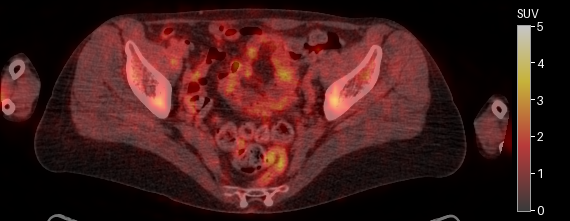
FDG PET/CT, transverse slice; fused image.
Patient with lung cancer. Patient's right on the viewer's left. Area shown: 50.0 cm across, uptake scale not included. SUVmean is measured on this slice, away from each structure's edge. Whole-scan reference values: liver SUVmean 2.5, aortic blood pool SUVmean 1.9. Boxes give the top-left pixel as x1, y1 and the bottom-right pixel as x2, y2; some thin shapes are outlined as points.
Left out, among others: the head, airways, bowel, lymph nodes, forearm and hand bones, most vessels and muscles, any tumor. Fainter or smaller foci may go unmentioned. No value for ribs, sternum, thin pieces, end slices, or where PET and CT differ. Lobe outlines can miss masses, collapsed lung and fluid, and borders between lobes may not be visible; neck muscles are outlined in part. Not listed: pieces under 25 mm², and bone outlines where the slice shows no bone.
The slice passes through the pelvis.
[{"structure": "right external iliac artery", "location": "x1=171 y1=38 x2=177 y2=44"}, {"structure": "left external iliac vein", "location": "x1=308 y1=64 x2=317 y2=78"}, {"structure": "right external iliac vein", "location": "x1=178 y1=44 x2=188 y2=57"}, {"structure": "left gluteus maximus", "location": "outline 414,115 419,116 420,123 413,134 355,147 335,158 316,177 300,180 306,162 332,136 369,122", "uptake": "mean SUV 0.6"}, {"structure": "right gluteus maximus", "location": "outline 75,105 95,115 157,132 179,142 202,162 222,194 204,188 173,161 145,147 84,134 75,121", "uptake": "mean SUV 0.7"}, {"structure": "left gluteus medius", "location": "outline 403,39 413,42 424,68 425,100 419,111 402,118 374,118 343,126 343,122 361,108 397,86 401,77 397,44", "uptake": "mean SUV 0.8"}, {"structure": "right gluteus medius", "location": "x1=75 y1=39 x2=130 y2=117 and x1=135 y1=118 x2=151 y2=126", "uptake": "mean SUV 0.7"}, {"structure": "left gluteus minimus", "location": "outline 392,42 397,47 397,72 393,83 370,103 354,107 355,102 370,92 380,78 386,50", "uptake": "mean SUV 1.0"}, {"structure": "right gluteus minimus", "location": "outline 109,36 114,36 119,42 123,80 145,109 124,101 104,77 103,55", "uptake": "mean SUV 0.7"}, {"structure": "left iliopsoas muscle", "location": "outline 374,25 382,30 382,34 356,64 331,81 318,75 315,64 320,55 354,44", "uptake": "mean SUV 1.1"}, {"structure": "right iliopsoas muscle", "location": "x1=124 y1=22 x2=182 y2=77", "uptake": "mean SUV 1.4"}, {"structure": "left iliac bone", "location": "x1=324 y1=45 x2=380 y2=120", "uptake": "mean SUV 1.8"}, {"structure": "right iliac bone", "location": "x1=126 y1=41 x2=171 y2=117", "uptake": "mean SUV 1.6"}, {"structure": "sacrum", "location": "outline 283,185 288,186 288,189 275,191 268,204 263,195 247,195 246,204 242,206 238,194 225,193 227,187 271,189"}]